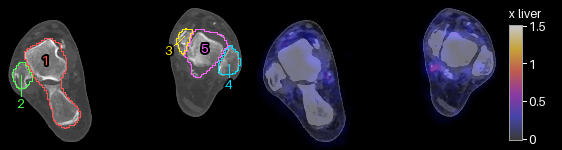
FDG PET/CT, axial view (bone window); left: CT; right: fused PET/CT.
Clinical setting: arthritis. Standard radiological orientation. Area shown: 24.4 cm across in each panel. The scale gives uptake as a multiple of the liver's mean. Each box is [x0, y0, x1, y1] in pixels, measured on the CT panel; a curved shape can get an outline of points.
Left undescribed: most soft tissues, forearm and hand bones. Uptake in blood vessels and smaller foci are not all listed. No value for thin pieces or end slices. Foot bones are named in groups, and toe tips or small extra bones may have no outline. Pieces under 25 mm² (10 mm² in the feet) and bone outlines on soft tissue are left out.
Ankle or foot level.
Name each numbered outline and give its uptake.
1: right tarsal bones, mean uptake 0.1 times the liver's
2: right fibula, mean uptake 0.1 times the liver's
3: left tibia
4: left fibula, mean uptake 0.2 times the liver's
5: left tarsal bones, mean uptake 0.1 times the liver's
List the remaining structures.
Right tibia: [59, 40, 65, 50]